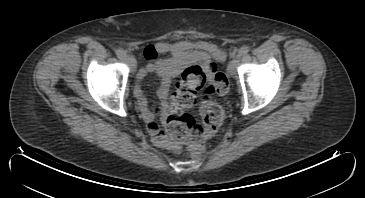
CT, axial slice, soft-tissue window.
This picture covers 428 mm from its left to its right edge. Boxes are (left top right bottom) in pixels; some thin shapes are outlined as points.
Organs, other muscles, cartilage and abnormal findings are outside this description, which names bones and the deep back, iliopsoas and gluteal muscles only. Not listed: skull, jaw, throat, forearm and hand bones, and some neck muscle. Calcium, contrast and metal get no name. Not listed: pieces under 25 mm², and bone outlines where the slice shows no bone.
The slice passes through the pelvis.
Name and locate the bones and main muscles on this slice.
Left iliac bone and acetabulum: (238 57 280 114). Right iliac bone and acetabulum: (87 60 128 115). The coccyx or lowest sacrum is at (171 162 198 171). Left gluteus maximus: outline 312,99 315,101 314,109 300,125 265,141 231,162 217,167 209,165 217,151 249,127 294,104. Right gluteus maximus at outline 59,106 72,108 116,129 136,144 155,153 164,166 158,169 129,161 79,136 62,120 56,108. Left gluteus medius: (290 48 321 100). The right gluteus medius is at (35 52 70 105). Left gluteus minimus at (274 49 297 101). The right gluteus minimus is at outline 71,56 77,58 78,76 94,104 77,94 65,80 65,68. Left iliopsoas muscle: (245 40 277 62). Right iliopsoas muscle at (86 41 117 63).